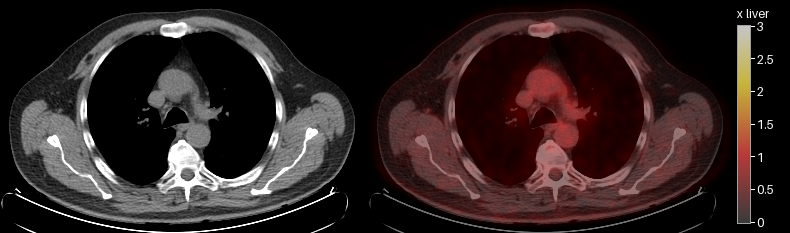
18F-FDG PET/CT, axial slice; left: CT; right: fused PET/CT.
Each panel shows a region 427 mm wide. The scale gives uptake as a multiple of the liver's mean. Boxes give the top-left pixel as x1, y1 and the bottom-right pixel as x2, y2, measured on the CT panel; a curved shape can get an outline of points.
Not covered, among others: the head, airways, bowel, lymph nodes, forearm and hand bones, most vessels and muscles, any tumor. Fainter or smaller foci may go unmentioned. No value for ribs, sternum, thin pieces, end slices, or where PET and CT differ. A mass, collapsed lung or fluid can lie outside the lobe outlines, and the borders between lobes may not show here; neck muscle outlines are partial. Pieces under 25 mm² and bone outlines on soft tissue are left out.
Thoracic level.
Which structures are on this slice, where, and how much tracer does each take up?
The left lower lobe is at x1=205 y1=136 x2=260 y2=177, mean uptake 0.3 times the liver's. The right lower lobe is at outline 173,132 163,174 157,179 136,184 115,172 153,153, mean uptake 0.3 times the liver's. Left upper lobe, x1=183 y1=32 x2=274 y2=154, mean uptake 0.2 times the liver's. Right upper lobe, x1=87 y1=36 x2=180 y2=170, mean uptake 0.2 times the liver's. The aorta is at x1=159 y1=68 x2=191 y2=95 and x1=186 y1=123 x2=210 y2=147, mean uptake 0.8 times the liver's. The pulmonary artery is at x1=200 y1=108 x2=207 y2=115. Left deep back muscles, x1=191 y1=186 x2=216 y2=202, mean uptake 0.3 times the liver's. The right deep back muscles are at x1=155 y1=188 x2=183 y2=205, mean uptake 0.3 times the liver's. Left scapula: outline 308,128 315,129 316,133 306,141 304,151 296,162 269,184 270,190 268,192 252,193 252,189 261,189 284,167 294,162 301,153. Right scapula: outline 54,135 58,138 64,160 76,171 91,176 97,185 110,195 109,197 104,198 100,190 87,176 76,173 63,161 60,149 48,141 48,138. Sternum: x1=160 y1=22 x2=187 y2=37. The vertebrae (parts of two levels) are at x1=171 y1=140 x2=199 y2=163 and outline 179,165 195,165 198,173 216,188 212,190 194,184 176,185 161,191 160,187 175,175 and x1=185 y1=186 x2=189 y2=199. The right ribs are at x1=91 y1=48 x2=111 y2=75 and x1=81 y1=100 x2=86 y2=121 and x1=84 y1=133 x2=94 y2=149 and x1=95 y1=160 x2=115 y2=182 and x1=163 y1=165 x2=173 y2=178. The left ribs are at x1=256 y1=55 x2=273 y2=82 and x1=276 y1=101 x2=281 y2=119 and x1=269 y1=133 x2=277 y2=149 and outline 202,162 207,170 223,179 233,179 258,167 262,168 251,181 226,186 202,174.